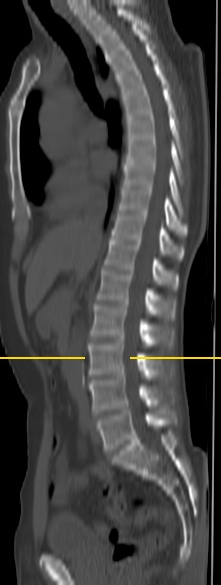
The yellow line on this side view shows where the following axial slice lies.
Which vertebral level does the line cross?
The line crosses the L3 vertebral body.
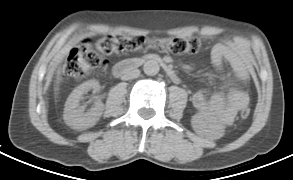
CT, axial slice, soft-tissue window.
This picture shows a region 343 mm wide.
Body composition at L3:
Visceral fat: 84 cm²
Skeletal muscle: 130 cm², mean density 19 HU
Subcutaneous fat: 111 cm²